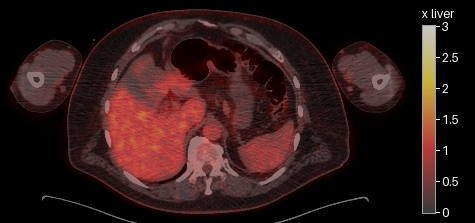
FDG PET/CT, axial view; PET fused with CT.
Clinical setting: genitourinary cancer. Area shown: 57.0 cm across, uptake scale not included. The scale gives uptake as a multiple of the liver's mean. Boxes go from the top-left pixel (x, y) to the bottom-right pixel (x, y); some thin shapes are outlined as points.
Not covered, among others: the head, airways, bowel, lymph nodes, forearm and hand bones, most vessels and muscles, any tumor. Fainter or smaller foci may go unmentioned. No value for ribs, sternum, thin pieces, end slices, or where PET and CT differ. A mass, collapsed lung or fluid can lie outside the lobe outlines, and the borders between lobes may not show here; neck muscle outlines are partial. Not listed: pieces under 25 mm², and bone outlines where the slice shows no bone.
The slice passes through the abdomen.
[{"structure": "liver", "location": "(108, 51) to (206, 179) and (161, 38) to (172, 56)", "uptake": "mean uptake on this slice 0.9 times the whole liver's mean"}, {"structure": "right lower lobe", "location": "(161, 165) to (185, 182)"}, {"structure": "spleen", "location": "(236, 120) to (292, 170)", "uptake": "mean uptake 0.7 times the liver's"}, {"structure": "stomach", "location": "(170, 37) to (255, 130)", "uptake": "mean uptake 0.2 times the liver's"}, {"structure": "aorta", "location": "(202, 123) to (221, 139)", "uptake": "mean uptake 0.8 times the liver's"}, {"structure": "inferior vena cava", "location": "(184, 120) to (193, 129)"}, {"structure": "portal and splenic vein", "location": "(172, 102) to (178, 108)"}, {"structure": "left deep back muscles", "location": "(212, 176) to (249, 195)", "uptake": "mean uptake 0.2 times the liver's"}, {"structure": "right deep back muscles", "location": "(163, 181) to (203, 198)", "uptake": "mean uptake 0.2 times the liver's"}, {"structure": "left humerus", "location": "(372, 74) to (389, 89)", "uptake": "mean uptake 0.2 times the liver's"}, {"structure": "right humerus", "location": "(27, 72) to (43, 87)", "uptake": "mean uptake 0.2 times the liver's"}, {"structure": "vertebrae (parts of two levels)", "location": "(188, 138) to (224, 182) and (205, 178) to (211, 194)", "uptake": "mean uptake 0.6 times the liver's"}, {"structure": "right ribs", "location": "(111, 69) to (117, 79) and (105, 101) to (108, 112) and (106, 130) to (110, 147) and (177, 164) to (192, 181) and (124, 172) to (147, 187)"}, {"structure": "left ribs", "location": "(273, 51) to (283, 61) and (293, 77) to (299, 88) and (299, 106) to (302, 116) and (294, 134) to (299, 149) and (222, 160) to (237, 175) and (259, 169) to (283, 184)"}]